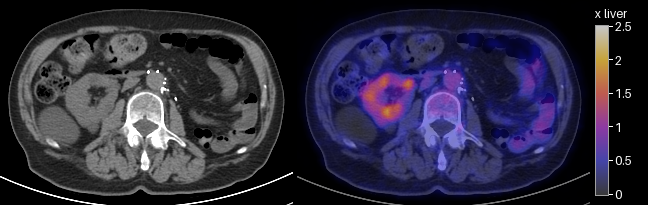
PET/CT with FDG, axial slice; CT on the left, PET fused with CT on the right.
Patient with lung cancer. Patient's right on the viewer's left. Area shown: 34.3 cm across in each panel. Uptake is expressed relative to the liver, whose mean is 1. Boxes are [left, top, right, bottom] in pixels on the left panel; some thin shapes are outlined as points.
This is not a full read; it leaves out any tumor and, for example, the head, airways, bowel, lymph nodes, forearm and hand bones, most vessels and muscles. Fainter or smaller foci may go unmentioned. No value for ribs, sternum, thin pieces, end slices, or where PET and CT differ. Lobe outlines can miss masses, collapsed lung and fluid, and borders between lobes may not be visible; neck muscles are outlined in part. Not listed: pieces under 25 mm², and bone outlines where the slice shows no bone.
Abdominal level.
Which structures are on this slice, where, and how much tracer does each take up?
Structures:
Right kidney: [65, 73, 117, 128]; mean uptake 1.2 times the liver's
Aorta: [146, 71, 165, 89]; mean uptake 0.8 times the liver's
Inferior vena cava: [124, 79, 138, 88]
Left deep back muscles: [152, 145, 200, 180]; mean uptake 0.2 times the liver's
Right deep back muscles: [88, 140, 137, 177]; mean uptake 0.3 times the liver's
Left psoas: [169, 104, 183, 133]; mean uptake 0.3 times the liver's
Right psoas: [102, 101, 123, 129]; mean uptake 0.3 times the liver's
Vertebrae (parts of two levels): [120, 92, 184, 148] and [131, 137, 137, 145] and [151, 138, 157, 145] and [141, 152, 149, 169]; mean uptake 0.7 times the liver's
Right rib: [47, 140, 57, 147]
Left rib: [238, 148, 246, 152]